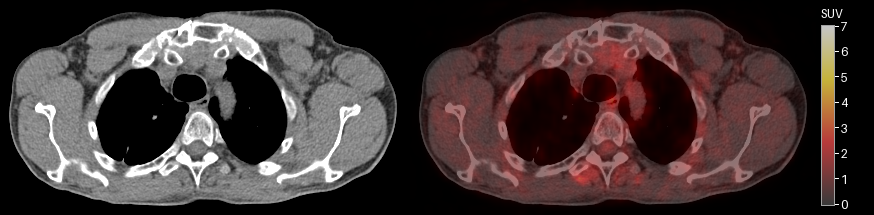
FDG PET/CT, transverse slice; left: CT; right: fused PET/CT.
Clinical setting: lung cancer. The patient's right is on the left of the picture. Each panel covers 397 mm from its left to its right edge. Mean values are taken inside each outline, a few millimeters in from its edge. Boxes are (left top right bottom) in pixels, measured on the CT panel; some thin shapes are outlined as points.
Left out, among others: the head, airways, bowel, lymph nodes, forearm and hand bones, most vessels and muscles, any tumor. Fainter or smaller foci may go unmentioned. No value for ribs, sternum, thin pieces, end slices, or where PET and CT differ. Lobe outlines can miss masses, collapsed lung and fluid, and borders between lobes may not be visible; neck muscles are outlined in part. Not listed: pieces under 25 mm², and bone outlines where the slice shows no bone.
Chest.
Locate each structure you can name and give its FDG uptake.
Left lower lobe: (245 159 259 161). The left upper lobe is at (209 58 285 160), SUVmean about 0.4. The right upper lobe is at (97 70 187 164), SUVmean about 0.4. The left deep back muscles are at (203 167 234 188), SUVmean about 1.2. Right deep back muscles (160 167 191 189): SUVmean about 1.8. Left clavicle: (214 44 228 56). The right clavicle is at (162 47 181 63). The left scapula is at outline 354,104 359,106 359,111 344,122 339,143 328,162 332,170 341,174 327,181 324,170 319,167 279,181 279,174 298,173 315,159 322,160 328,154 339,132 340,108, SUVmean about 0.8. The right scapula is at outline 38,103 52,105 55,109 52,133 63,156 67,160 81,159 88,170 97,170 103,175 106,184 79,170 79,165 72,161 64,169 60,181 48,175 48,171 59,166 60,159 49,137 49,121 35,109, SUVmean about 0.9. The sternum is at (168 21 224 47). The vertebrae (parts of two levels) are at (183 112 213 146) and (160 152 190 175) and (205 153 213 158) and outline 212,155 217,156 216,160 205,165 197,183 192,170 187,164 180,161 188,159 192,162 202,162, SUVmean about 1.1. Right ribs at (132 44 152 67) and (96 76 113 103) and (89 122 96 138) and outline 178,139 180,144 178,150 161,166 141,174 129,175 133,167 157,159 and (95 152 114 170). Left ribs: outline 236,31 241,32 256,44 264,60 266,72 253,61 243,57 241,53 248,51 248,45 and (282 93 294 117) and (216 132 220 140) and (282 138 291 151) and (258 162 278 174).